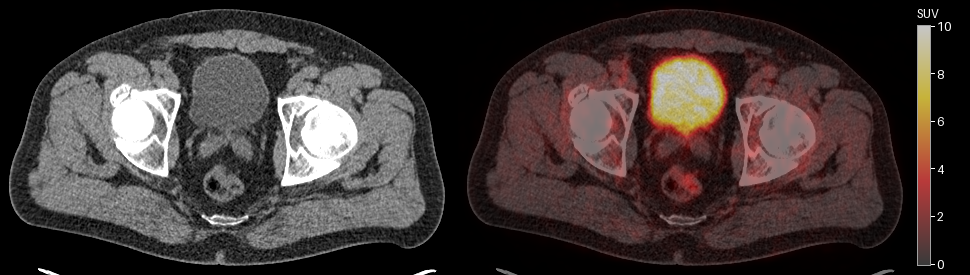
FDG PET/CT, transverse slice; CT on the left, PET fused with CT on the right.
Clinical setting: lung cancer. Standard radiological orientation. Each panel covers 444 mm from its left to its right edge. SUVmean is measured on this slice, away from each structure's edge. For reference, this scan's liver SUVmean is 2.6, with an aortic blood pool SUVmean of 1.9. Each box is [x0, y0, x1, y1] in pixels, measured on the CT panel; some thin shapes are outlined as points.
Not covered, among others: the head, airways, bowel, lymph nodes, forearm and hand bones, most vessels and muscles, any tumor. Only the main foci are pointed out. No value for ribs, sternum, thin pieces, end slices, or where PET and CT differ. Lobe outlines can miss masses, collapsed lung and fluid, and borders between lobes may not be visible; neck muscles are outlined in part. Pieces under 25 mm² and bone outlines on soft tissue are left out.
Pelvis.
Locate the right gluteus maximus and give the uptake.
At [34, 154, 196, 242]; SUVmean 0.6.
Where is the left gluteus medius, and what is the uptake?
At [356, 115, 407, 188]; SUVmean 0.9.
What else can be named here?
Urinary bladder: [189, 55, 268, 125]; peak above SUV 10, the top of the scale
Right external iliac or femoral vein: [163, 69, 178, 88]
Coccyx or lowest sacrum: [206, 215, 244, 224]
Left external iliac or femoral vein: [288, 74, 304, 90]
Right iliopsoas: [102, 55, 155, 87]; SUVmean 0.8
Right ilium and acetabulum: [113, 85, 179, 176]; SUVmean 1.1
Left femur: [301, 102, 357, 160]; SUVmean 0.7
Right external iliac or femoral artery: [151, 60, 165, 73]
Right gluteus minimus: outline 91,105 95,108 102,134 119,154 118,161 103,156 86,133 83,118; SUVmean 1.2
Right femur: [110, 97, 155, 141]; SUVmean 0.5
Left gluteus maximus: [246, 174, 419, 247]; SUVmean 0.6
Left hip bone around the acetabulum: [277, 95, 338, 185]; SUVmean 1.3
Right gluteus medius: [48, 94, 95, 171]; SUVmean 0.9
Left external iliac or femoral artery: [303, 66, 319, 77]
Left iliopsoas: [308, 68, 373, 97]; SUVmean 0.7
Left gluteus minimus: outline 371,105 379,111 375,150 355,173 347,176 348,165 365,142; SUVmean 1.1